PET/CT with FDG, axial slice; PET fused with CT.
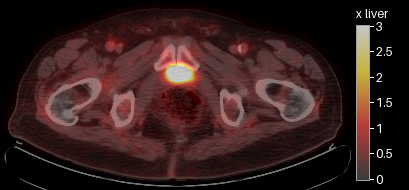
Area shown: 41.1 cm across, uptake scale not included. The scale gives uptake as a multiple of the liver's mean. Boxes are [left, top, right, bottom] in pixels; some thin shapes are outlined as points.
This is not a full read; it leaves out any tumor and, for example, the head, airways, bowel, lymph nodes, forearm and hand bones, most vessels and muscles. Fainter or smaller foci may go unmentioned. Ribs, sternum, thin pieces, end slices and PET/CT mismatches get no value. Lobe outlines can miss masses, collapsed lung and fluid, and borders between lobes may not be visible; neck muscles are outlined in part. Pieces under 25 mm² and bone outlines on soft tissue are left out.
Pelvis.
| Structure | Location | Uptake |
|---|---|---|
| left femoral artery | [238, 43, 247, 52] | - |
| right femoral artery | [105, 42, 112, 50] | - |
| left femoral vein | [229, 46, 237, 52] | - |
| right femoral vein | [116, 45, 121, 49] | - |
| left gluteus maximus | [188, 122, 289, 159] | mean uptake 0.3 times the liver's |
| right gluteus maximus | [63, 127, 160, 160] | mean uptake 0.4 times the liver's |
| left iliopsoas | [258, 51, 280, 72] | mean uptake 0.3 times the liver's |
| right iliopsoas | [74, 49, 100, 70] | mean uptake 0.4 times the liver's |
| left ischium | [220, 90, 243, 126] | mean uptake 0.4 times the liver's |
| left pubic bone | [177, 45, 198, 70] | - |
| right ischium | [111, 91, 133, 126] | mean uptake 0.5 times the liver's |
| right pubic body | [154, 45, 174, 70] | mean uptake 0.8 times the liver's |
| left femur | [255, 78, 313, 121] | mean uptake 0.2 times the liver's |
| right femur | [46, 77, 101, 125] | mean uptake 0.2 times the liver's |
Further areas of uptake in the abdomen or pelvis: [166, 64, 192, 82]; peak over 3 x liver, where the scale ends.